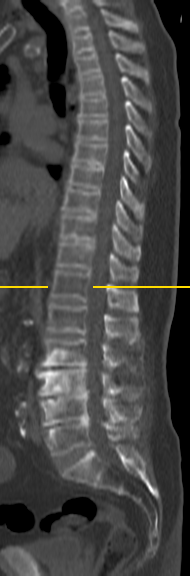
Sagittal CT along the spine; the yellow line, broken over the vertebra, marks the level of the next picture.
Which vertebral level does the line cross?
Level: T12.
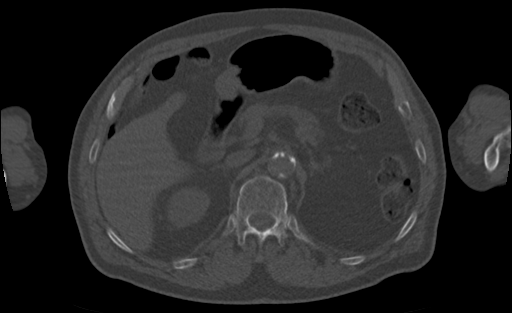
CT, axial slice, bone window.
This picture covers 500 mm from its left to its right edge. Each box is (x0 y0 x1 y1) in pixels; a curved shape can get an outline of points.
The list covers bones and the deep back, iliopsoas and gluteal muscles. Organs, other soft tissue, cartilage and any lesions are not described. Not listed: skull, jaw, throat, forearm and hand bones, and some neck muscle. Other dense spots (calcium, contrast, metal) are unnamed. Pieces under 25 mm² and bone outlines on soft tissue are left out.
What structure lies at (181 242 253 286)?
Right deep back muscles.
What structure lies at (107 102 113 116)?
Right 8th rib.
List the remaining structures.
Left 11th rib: (341 256 365 264)
Left 8th rib: (398 103 410 115)
Right 11th rib: (174 259 196 267)
Left 10th rib: (397 211 416 240)
Right 10th rib: (107 228 131 252)
Left deep back muscles: (266 242 337 284)
Left 12th rib: (294 225 311 243)
Right 9th rib: (89 139 99 161)
Left humerus: (484 128 509 171)
T12 vertebra: (235 176 287 246)
Left 9th rib: (415 139 425 161)